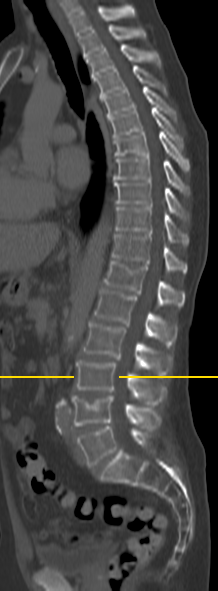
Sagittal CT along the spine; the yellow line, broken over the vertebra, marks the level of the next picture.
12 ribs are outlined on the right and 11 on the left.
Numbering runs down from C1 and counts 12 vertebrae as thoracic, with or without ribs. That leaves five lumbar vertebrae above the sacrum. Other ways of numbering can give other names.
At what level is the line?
The slice is at L3.
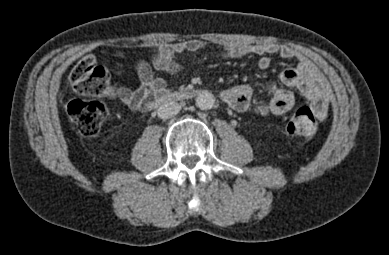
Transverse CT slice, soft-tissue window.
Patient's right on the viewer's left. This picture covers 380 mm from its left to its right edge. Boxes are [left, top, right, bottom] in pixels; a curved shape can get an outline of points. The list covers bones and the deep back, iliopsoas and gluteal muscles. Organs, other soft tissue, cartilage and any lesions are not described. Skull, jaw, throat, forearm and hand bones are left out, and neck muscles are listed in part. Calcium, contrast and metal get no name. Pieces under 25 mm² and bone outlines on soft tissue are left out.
Anatomy:
Part of L2: [178, 173, 185, 183]
L3 vertebra: outline 184,119 203,122 212,136 212,153 219,161 238,168 240,172 212,169 209,173 199,167 194,171 194,183 185,169 179,169 174,180 165,173 147,178 147,174 166,164 169,158 167,133 173,124
Left deep back muscles: [201, 174, 266, 223]
Right deep back muscles: [116, 181, 189, 226]
Left psoas: [215, 121, 251, 164]
Right psoas: [133, 127, 161, 169]